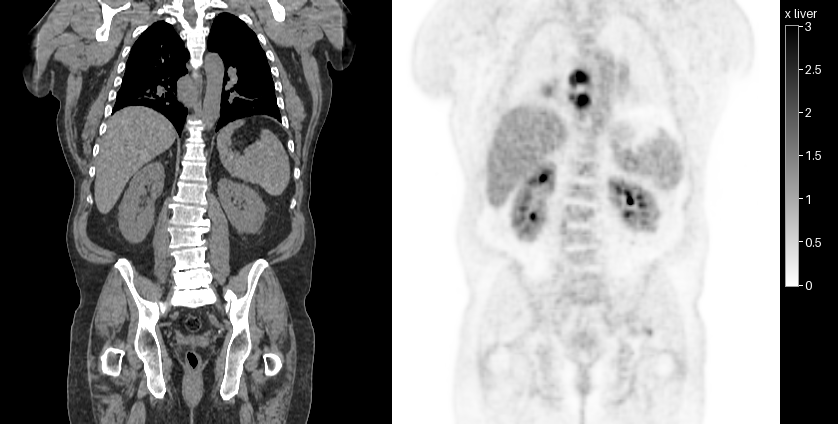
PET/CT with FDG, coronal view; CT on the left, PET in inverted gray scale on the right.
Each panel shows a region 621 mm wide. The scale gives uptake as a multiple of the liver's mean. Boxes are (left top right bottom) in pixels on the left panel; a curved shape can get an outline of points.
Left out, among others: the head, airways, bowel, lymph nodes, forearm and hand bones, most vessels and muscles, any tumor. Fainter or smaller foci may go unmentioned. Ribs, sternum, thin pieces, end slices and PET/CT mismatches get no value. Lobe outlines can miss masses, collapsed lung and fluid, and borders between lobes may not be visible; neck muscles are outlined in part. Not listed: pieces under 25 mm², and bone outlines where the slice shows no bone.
The plane lies in the back part of the trunk.
Structures:
- Right adrenal gland: (168 150 171 157)
- Left kidney: (216 178 264 234); mean uptake 1.4 times the liver's
- Right kidney: (118 163 164 243); mean uptake 1.4 times the liver's
- Liver: (95 107 175 213); here 1.0 times the whole liver's mean
- Left lower lobe: (207 43 280 130); mean uptake 0.2 times the liver's
- Right lower lobe: (113 66 186 134); mean uptake 0.4 times the liver's
- Left upper lobe: (209 13 269 72); mean uptake 0.2 times the liver's
- Right upper lobe: (124 21 187 78); mean uptake 0.3 times the liver's
- Spleen: (216 120 289 194); mean uptake 0.8 times the liver's
- Aorta: (202 54 223 128); mean uptake 0.9 times the liver's
- Pulmonary artery: (233 77 236 80)
- Left gluteus maximus: (260 386 287 423) and (288 355 292 369); mean uptake 0.2 times the liver's
- Right gluteus maximus: (98 392 120 423); mean uptake 0.2 times the liver's
- Left gluteus medius: (256 270 284 350); mean uptake 0.3 times the liver's
- Right gluteus medius: (97 270 125 346); mean uptake 0.2 times the liver's
- Left gluteus minimus: (250 302 261 340)
- Right gluteus minimus: (126 291 137 342); mean uptake 0.2 times the liver's
- Left psoas: (207 193 228 277); mean uptake 0.2 times the liver's
- Left iliopsoas: (229 270 246 290); mean uptake 0.2 times the liver's
- Right psoas: (154 203 172 280); mean uptake 0.3 times the liver's
- Right iliopsoas: (137 276 159 297); mean uptake 0.3 times the liver's
- Left hip bone: outline 259,259 265,261 267,265 263,268 259,279 255,283 249,302 249,354 243,360 237,393 232,395 230,399 223,399 220,388 225,374 226,349 233,333 233,325 230,318 232,293 239,298 246,292 250,270; mean uptake 0.5 times the liver's
- Right hip bone: outline 119,259 125,259 130,266 137,292 150,302 155,302 157,306 158,316 154,329 159,350 161,351 161,374 165,386 162,397 156,397 150,391 147,385 144,362 135,348 139,311 137,302 120,270 115,267; mean uptake 0.4 times the liver's
- Sacrum: (160 289 215 312) and (225 291 231 309); mean uptake 0.7 times the liver's
- Left femur: (264 353 280 374); mean uptake 0.1 times the liver's
- Right femur: (101 347 123 376); mean uptake 0.2 times the liver's
- Left scapula: (267 0 284 22); mean uptake 0.4 times the liver's
- Right scapula: outline 102,4 107,4 114,9 120,8 125,4 128,4 128,7 122,8 113,15 106,40 97,40 97,28 103,23; mean uptake 0.4 times the liver's
- Vertebrae (parts of 15 levels): (173 0 182 7) and (194 0 203 3) and (195 0 210 12) and (163 4 183 18) and (178 13 203 33) and (186 32 204 48) and (190 49 202 63) and (192 64 201 68) and (191 122 196 123) and (187 128 202 142) and (185 144 204 160) and (179 161 204 181) and (174 182 204 203) and (171 204 203 224) and (169 229 204 247) and (172 248 208 271) and (174 270 212 288); mean uptake 0.7 times the liver's
- Right ribs: (158 8 163 12) and (166 17 175 23) and (133 26 146 37) and (180 30 184 38) and (123 47 129 57) and (118 62 124 72) and (115 77 120 85) and (109 90 115 100) and (105 105 112 117) and (100 124 105 134) and (94 144 98 157) and (90 167 94 175) and (87 195 92 202)
- Left ribs: (211 0 225 7) and (205 13 214 18) and (240 15 251 23) and (204 28 208 35) and (258 34 264 44) and (266 51 272 61) and (271 68 278 76) and (274 83 280 91) and (278 98 283 108) and (282 116 288 127) and (289 141 292 151) and (294 169 299 177) and (291 199 295 207)
Increased uptake in or close to the left kidney lies at (232 189 241 203), (232 212 239 217) and (245 195 249 198); brightest of these: peak above 3 times the liver's mean, the top of the scale. On PET there is increased uptake at (129 206 131 209), (138 212 143 220) and (146 171 155 183), in or next to the right kidney (brightest of these: peak above 3 times the liver's mean, the top of the scale).
A focus of increased uptake lies in the chest, near the midline, next to the right lower lobe, at (177 69 197 87); peak above 3 times the liver's mean, the top of the scale. A focus of increased uptake lies in the chest, near the midline, next to the right lower lobe, at (177 92 197 110); peak above 3 times the liver's mean, the top of the scale. There is a focus of increased uptake in the chest, right of the midline (peak uptake 1.5 times the liver's mean), at (155 88 158 93).